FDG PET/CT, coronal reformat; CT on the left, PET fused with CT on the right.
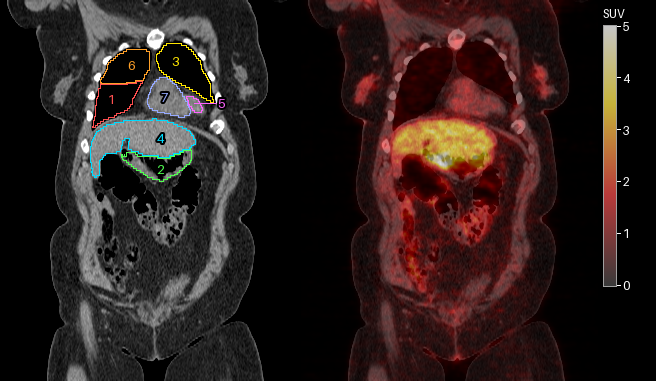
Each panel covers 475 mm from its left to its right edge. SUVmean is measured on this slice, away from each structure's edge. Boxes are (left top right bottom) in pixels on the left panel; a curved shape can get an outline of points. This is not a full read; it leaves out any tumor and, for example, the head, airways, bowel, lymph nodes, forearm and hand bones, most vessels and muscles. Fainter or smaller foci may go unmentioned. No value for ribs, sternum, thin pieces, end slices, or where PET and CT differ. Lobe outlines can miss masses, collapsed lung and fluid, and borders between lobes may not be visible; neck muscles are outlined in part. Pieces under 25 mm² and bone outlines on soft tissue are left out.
The plane lies in the front part of the trunk.
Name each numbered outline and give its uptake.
1: right middle lobe, SUVmean 0.5, well below the liver
2: stomach, SUVmean 2.8; in or next to it: peak above SUV 5, the top of the scale
3: left upper lobe, SUVmean 0.5, well below the liver
4: liver, SUVmean 3.1
5: myocardium
6: right upper lobe, SUVmean 0.6, well below the liver
7: right ventricle, SUVmean 1.2, well below the liver
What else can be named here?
Sternum: (147 30 163 48)
Right ribs: (119 43 128 50) and (103 56 111 65) and (94 73 99 82) and (88 92 94 98) and (87 111 91 121) and (81 141 87 151)
Left ribs: (182 39 191 44) and (197 54 204 61) and (207 71 213 82) and (214 94 219 104) and (213 120 223 130)